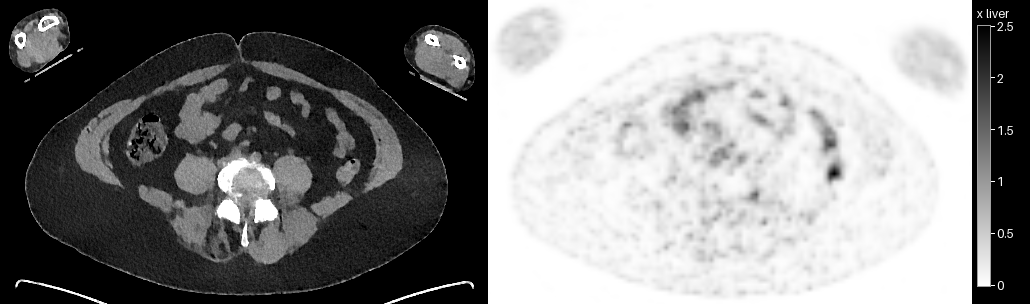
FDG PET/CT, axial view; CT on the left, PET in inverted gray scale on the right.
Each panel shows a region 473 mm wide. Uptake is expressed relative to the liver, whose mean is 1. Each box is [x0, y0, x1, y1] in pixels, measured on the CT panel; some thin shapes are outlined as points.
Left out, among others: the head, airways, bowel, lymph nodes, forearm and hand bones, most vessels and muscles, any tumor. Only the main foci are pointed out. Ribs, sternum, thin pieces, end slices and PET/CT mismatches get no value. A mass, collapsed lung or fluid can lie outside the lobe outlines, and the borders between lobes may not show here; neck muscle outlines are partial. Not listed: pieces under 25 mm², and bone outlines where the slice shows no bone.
Abdominal level.
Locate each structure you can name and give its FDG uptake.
Left common iliac artery: [251, 153, 261, 159]. Right common iliac artery at [230, 147, 240, 156]. Left common iliac vein at [239, 152, 251, 160]. The right common iliac vein is at [219, 156, 232, 164]. Left deep back muscles, [253, 213, 313, 261], mean uptake 0.2 times the liver's. The right deep back muscles are at [173, 210, 237, 259], mean uptake 0.2 times the liver's. Left psoas, [274, 157, 309, 196], mean uptake 0.2 times the liver's. Right psoas, [178, 156, 215, 193], mean uptake 0.3 times the liver's. The vertebrae (parts of two levels) are at [218, 159, 246, 190] and [262, 168, 273, 189] and [256, 199, 277, 216] and [218, 200, 232, 215] and [219, 203, 240, 223] and [254, 205, 273, 221] and [242, 225, 247, 246], mean uptake 0.4 times the liver's.